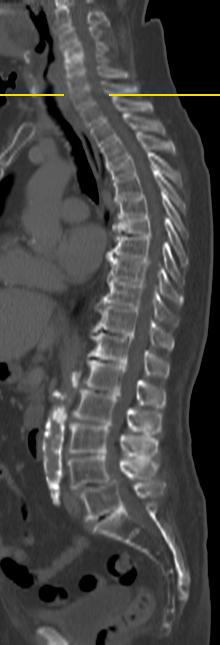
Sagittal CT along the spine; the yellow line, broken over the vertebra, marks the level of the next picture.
The line runs through the body of C7.
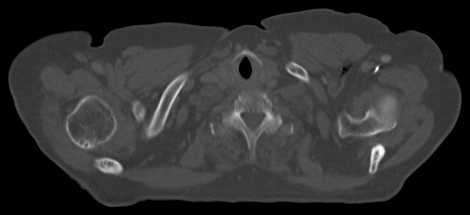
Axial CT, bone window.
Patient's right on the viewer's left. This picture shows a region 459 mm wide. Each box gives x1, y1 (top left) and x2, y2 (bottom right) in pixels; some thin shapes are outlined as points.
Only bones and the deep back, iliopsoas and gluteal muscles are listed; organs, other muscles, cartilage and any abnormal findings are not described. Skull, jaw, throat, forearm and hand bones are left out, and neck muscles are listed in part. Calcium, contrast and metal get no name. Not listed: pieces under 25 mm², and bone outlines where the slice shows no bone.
| Structure | Location |
|---|---|
| C7 | outline 253,92 266,94 275,115 280,113 277,108 288,109 288,113 280,115 282,122 276,128 264,130 259,135 254,145 254,157 250,156 243,131 224,122 223,114 213,110 223,106 232,111 238,95 |
| part of T1 | x1=210 y1=123 x2=225 y2=134 and x1=283 y1=125 x2=292 y2=133 |
| left clavicle | x1=285 y1=62 x2=309 y2=83 |
| right clavicle | outline 184,72 188,77 171,104 161,129 148,138 139,136 168,85 |
| left humerus | x1=372 y1=93 x2=400 y2=119 |
| right humerus | x1=66 y1=94 x2=117 y2=149 |
| left scapula | outline 371,107 382,119 397,120 393,128 377,136 385,151 373,173 369,172 369,141 352,135 344,137 338,129 339,117 348,114 359,118 |
| right scapula | outline 135,103 144,109 144,118 147,122 128,140 120,141 117,139 119,132 135,127 137,124 133,110 and x1=94 y1=157 x2=122 y2=174 |
| left paraspinal muscles (part) | x1=260 y1=135 x2=289 y2=167 |
| right paraspinal muscles (part) | x1=213 y1=134 x2=242 y2=164 |